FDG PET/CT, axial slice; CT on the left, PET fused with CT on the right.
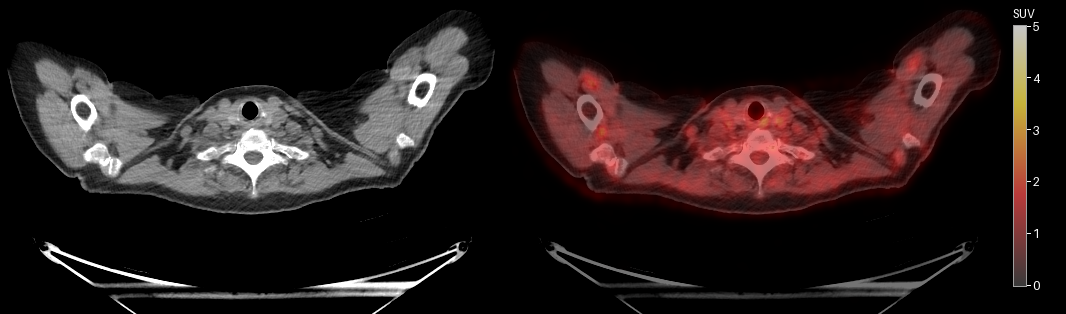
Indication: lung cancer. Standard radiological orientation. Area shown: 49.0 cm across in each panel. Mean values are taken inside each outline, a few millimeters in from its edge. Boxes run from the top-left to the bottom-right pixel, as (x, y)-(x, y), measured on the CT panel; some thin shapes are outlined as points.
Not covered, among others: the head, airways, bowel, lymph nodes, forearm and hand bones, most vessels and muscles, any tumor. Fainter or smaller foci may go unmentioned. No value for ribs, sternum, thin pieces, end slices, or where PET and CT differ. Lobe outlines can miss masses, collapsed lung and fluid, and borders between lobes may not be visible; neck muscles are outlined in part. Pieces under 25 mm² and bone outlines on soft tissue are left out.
Lower neck and top of the chest.
Anatomy and uptake:
- Left thyroid lobe: (266, 111)-(272, 124)
- Right thyroid lobe: (227, 112)-(236, 124)
- Left deep back muscles: (259, 170)-(285, 192); SUVmean 1.3
- Right deep back muscles: (218, 170)-(246, 191); SUVmean 1.0
- Right clavicle: (108, 159)-(121, 173)
- Left humerus: (409, 72)-(435, 108); SUVmean 0.5
- Right humerus: (71, 94)-(96, 130); SUVmean 0.7
- Left scapula: (397, 135)-(412, 146)
- Right scapula: (85, 144)-(109, 165)
- Vertebrae (parts of two levels): (243, 130)-(264, 138) and outline (243, 139) (252, 143) (269, 142) (272, 152) (286, 158) (287, 163) (270, 164) (253, 183) (240, 166) (220, 161) (233, 154); SUVmean 1.5
- Right rib: (198, 145)-(230, 160)
- Left rib: (276, 143)-(306, 159)